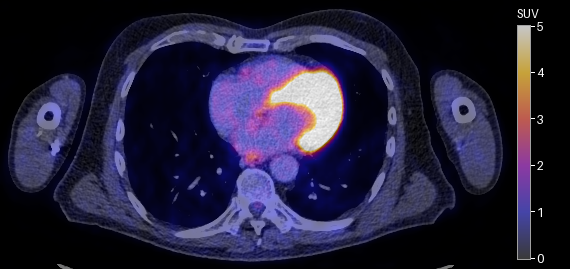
PET/CT with FDG, axial view; PET fused with CT.
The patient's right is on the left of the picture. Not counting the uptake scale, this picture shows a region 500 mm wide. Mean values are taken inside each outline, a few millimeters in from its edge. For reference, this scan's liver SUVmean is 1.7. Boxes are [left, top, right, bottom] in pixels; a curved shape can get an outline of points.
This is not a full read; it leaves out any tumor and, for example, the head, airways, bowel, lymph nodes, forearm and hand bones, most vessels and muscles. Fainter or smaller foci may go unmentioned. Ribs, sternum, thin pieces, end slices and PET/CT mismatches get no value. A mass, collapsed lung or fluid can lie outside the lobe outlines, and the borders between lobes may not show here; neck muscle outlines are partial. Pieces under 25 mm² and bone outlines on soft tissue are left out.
Chest.
[{"structure": "left lower lobe", "location": "[288, 114, 385, 219]", "uptake": "SUVmean about 0.4, well below the liver"}, {"structure": "right lower lobe", "location": "[124, 76, 239, 227]", "uptake": "SUVmean about 0.3, well below the liver"}, {"structure": "right middle lobe", "location": "[132, 43, 247, 107]", "uptake": "SUVmean about 0.3, well below the liver"}, {"structure": "left upper lobe", "location": "[297, 43, 387, 122]", "uptake": "SUVmean about 0.2, well below the liver"}, {"structure": "myocardium", "location": "outline 320,68 331,69 342,80 344,121 330,141 320,147 306,148 300,142 319,136 334,118 337,96 332,83 327,78 314,79 293,101 280,102 270,108 268,105 278,92 306,72", "uptake": "over SUV 5, where the scale ends"}, {"structure": "left atrium", "location": "[237, 119, 299, 155]", "uptake": "SUVmean about 1.2, below the liver"}, {"structure": "right atrium", "location": "[208, 74, 263, 136]", "uptake": "SUVmean about 1.3, below the liver"}, {"structure": "left ventricle", "location": "[269, 79, 336, 141]", "uptake": "over SUV 5, where the scale ends"}, {"structure": "right ventricle", "location": "[238, 57, 311, 105]", "uptake": "SUVmean about 1.6, similar to the liver"}, {"structure": "aorta", "location": "[269, 156, 297, 181]", "uptake": "SUVmean about 1.1, below the liver"}, {"structure": "left deep back muscles", "location": "[263, 226, 310, 247]", "uptake": "SUVmean about 0.7"}, {"structure": "right deep back muscles", "location": "[214, 226, 253, 248]", "uptake": "SUVmean about 0.6"}, {"structure": "left humerus", "location": "[452, 97, 475, 123]", "uptake": "SUVmean about 0.3"}, {"structure": "right humerus", "location": "[37, 103, 60, 129]", "uptake": "SUVmean about 0.6"}, {"structure": "sternum", "location": "[236, 41, 270, 51]"}, {"structure": "vertebrae (parts of two levels)", "location": "[237, 169, 288, 232] and [226, 219, 240, 232] and [251, 220, 263, 233]", "uptake": "SUVmean about 0.9"}, {"structure": "right ribs", "location": "[151, 34, 175, 50] and [121, 74, 133, 96] and [117, 120, 123, 141] and [115, 152, 123, 176] and [129, 193, 151, 222] and outline 234,197 237,210 219,232 202,236 177,235 213,222 226,211"}, {"structure": "left ribs", "location": "[336, 39, 365, 55] and [383, 71, 393, 90] and [389, 108, 394, 124] and [386, 137, 393, 156] and [368, 174, 384, 202] and outline 279,198 290,210 306,220 350,221 330,230 297,227 277,209"}]